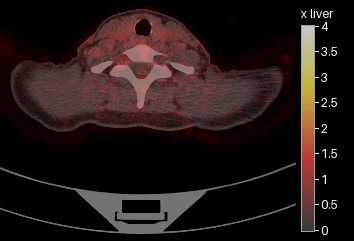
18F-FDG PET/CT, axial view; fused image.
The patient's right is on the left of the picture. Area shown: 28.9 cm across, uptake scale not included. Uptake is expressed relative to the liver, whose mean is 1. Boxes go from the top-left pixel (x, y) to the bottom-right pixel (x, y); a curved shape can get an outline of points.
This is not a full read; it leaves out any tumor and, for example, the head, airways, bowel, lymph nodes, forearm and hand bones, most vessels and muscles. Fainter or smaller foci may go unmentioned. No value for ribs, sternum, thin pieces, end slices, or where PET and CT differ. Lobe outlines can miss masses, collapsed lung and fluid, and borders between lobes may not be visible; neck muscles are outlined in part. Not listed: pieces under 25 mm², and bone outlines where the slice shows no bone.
Level of the thoracic inlet.
Structures:
- Left thyroid lobe: (152, 23) to (161, 40)
- Right thyroid lobe: (126, 22) to (136, 38)
- Left deep back muscles: (146, 85) to (170, 108); mean uptake 0.4 times the liver's
- Right deep back muscles: (109, 82) to (133, 107); mean uptake 0.4 times the liver's
- Vertebrae (parts of two levels): (123, 45) to (159, 61) and outline (117, 65) (127, 66) (140, 80) (145, 79) (156, 65) (167, 66) (172, 74) (153, 79) (145, 89) (141, 107) (137, 107) (139, 99) (133, 83) (125, 76) (109, 74); mean uptake 0.6 times the liver's
- Right rib: (92, 61) to (113, 72)
- Left rib: (169, 61) to (193, 73)